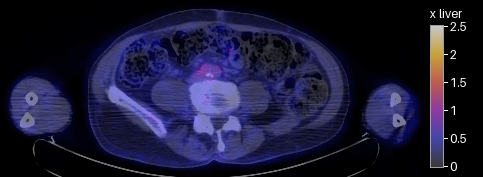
[18F]FDG PET/CT, axial view; PET fused with CT.
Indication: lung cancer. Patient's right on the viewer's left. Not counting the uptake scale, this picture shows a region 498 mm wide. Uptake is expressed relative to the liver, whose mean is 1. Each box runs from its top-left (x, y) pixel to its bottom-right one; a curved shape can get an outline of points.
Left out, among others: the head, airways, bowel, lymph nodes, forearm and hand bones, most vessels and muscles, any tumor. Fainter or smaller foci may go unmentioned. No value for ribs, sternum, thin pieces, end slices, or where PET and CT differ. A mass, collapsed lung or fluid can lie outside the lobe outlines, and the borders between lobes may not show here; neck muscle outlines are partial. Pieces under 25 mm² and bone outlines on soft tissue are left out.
Lower abdomen, at the iliac crests.
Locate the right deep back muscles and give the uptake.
At (166, 128) to (213, 159); mean uptake 0.4 times the liver's.
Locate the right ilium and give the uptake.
Outline (112, 85) (159, 119) (165, 134) (157, 135) (136, 114) (113, 102) (107, 93); mean uptake 0.5 times the liver's.
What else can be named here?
Vertebrae (parts of two levels): (191, 81) to (238, 111) and (193, 115) to (207, 130) and (229, 116) to (240, 130) and (223, 121) to (236, 130) and (198, 122) to (212, 133) and (218, 132) to (223, 150)
Right common iliac artery: (202, 65) to (210, 74)
Left psoas: (241, 81) to (267, 112); mean uptake 0.2 times the liver's
Right psoas: (152, 80) to (187, 110); mean uptake 0.3 times the liver's
Right gluteus medius: (124, 111) to (148, 130)
Left deep back muscles: (225, 128) to (262, 157); mean uptake 0.3 times the liver's